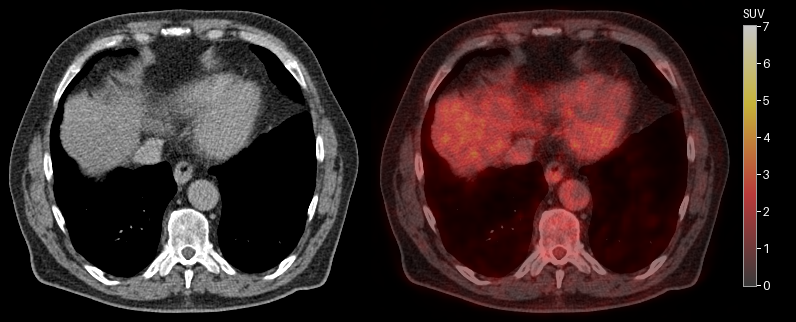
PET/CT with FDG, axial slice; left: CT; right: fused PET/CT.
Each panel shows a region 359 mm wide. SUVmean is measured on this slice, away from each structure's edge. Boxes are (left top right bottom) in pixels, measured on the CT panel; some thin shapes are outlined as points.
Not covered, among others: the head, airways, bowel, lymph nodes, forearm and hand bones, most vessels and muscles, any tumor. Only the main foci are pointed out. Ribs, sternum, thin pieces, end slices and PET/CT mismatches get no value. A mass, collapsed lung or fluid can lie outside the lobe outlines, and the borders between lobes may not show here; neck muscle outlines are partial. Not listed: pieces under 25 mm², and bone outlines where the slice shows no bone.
Level of the lung bases and upper abdomen.
Outlined structures:
- Liver: (62 87 142 171); SUVmean about 2.5
- Left lower lobe: (209 113 315 272); SUVmean about 0.5
- Right lower lobe: (51 104 176 276); SUVmean about 0.6
- Right middle lobe: (60 53 104 103) and (115 49 134 54)
- Left upper lobe: outline 251,46 262,47 279,59 298,84 302,102 292,99 272,82 265,63; SUVmean about 0.2
- Myocardium: (195 79 264 157); SUVmean about 2.0
- Right ventricle: (165 70 238 119); SUVmean about 1.7
- Aorta: (188 180 219 209); SUVmean about 1.8
- Inferior vena cava: (132 138 162 165); SUVmean about 1.8
- Left deep back muscles: (192 270 247 294); SUVmean about 0.7
- Right deep back muscles: (131 270 182 296); SUVmean about 0.8
- Vertebrae (parts of two levels): (160 209 218 274) and (185 269 193 286); SUVmean about 1.9
- Right ribs: (54 66 79 103) and (45 155 51 180) and (52 207 64 231) and (144 246 168 277) and (86 266 119 285)
- Left ribs: (287 62 305 88) and (316 136 322 160) and (308 196 316 220) and (208 245 234 273) and (263 257 293 279)